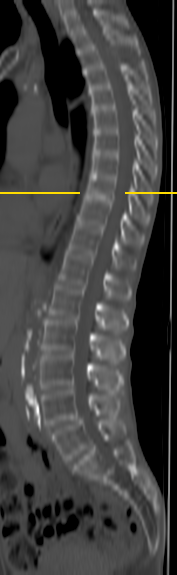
The yellow line on this side view shows where the following axial slice lies.
The line crosses the T9 vertebral body.
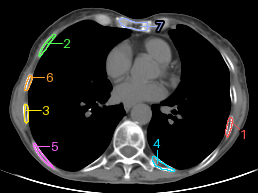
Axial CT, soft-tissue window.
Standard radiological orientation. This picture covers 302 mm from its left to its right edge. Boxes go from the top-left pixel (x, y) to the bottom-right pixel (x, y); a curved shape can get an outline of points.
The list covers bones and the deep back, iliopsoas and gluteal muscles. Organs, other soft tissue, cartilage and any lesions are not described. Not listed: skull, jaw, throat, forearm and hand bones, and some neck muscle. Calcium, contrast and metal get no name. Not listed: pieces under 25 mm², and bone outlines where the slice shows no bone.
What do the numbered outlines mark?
1: left rib 7
2: right rib 5
3: right rib 7
4: left rib 9
5: right rib 8
6: right rib 6
7: sternum
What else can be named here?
Part of T8: (123, 165) to (131, 177)
T9: (105, 122) to (152, 171)
Left rib 5: (222, 54) to (233, 70)
Left rib 6: (230, 87) to (235, 103)
Left rib 8: (197, 150) to (216, 169)
Right rib 9: (84, 157) to (101, 170)
Left paraspinal muscles: (131, 167) to (166, 180)
Right paraspinal muscles: (95, 167) to (122, 179)